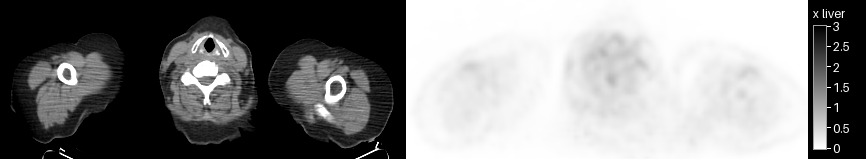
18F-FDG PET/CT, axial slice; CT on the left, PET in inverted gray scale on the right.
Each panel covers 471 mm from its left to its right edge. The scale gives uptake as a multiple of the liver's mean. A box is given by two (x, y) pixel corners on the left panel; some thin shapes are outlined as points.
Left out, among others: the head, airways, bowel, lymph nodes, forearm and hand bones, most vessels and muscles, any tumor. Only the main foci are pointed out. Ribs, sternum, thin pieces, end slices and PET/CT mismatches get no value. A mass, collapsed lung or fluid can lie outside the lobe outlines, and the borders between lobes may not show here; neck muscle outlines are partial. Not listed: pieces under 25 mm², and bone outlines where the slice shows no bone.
The slice passes through the middle of the neck.
The left deep back muscles (part) are at (213, 97)-(226, 110). Right deep back muscles (part) at (183, 96)-(196, 109). The left humerus is at (326, 75)-(345, 102), mean uptake 0.3 times the liver's. Right humerus (57, 63)-(76, 84): mean uptake 0.4 times the liver's. The left scapula is at (319, 106)-(327, 115). Cervical vertebrae (parts of two levels) at (196, 61)-(214, 75) and (194, 68)-(200, 76) and (211, 68)-(216, 75) and outline (185, 73) (189, 73) (204, 87) (212, 84) (222, 74) (228, 77) (228, 81) (214, 86) (208, 93) (209, 103) (205, 104) (205, 94) (201, 88) (195, 83) (185, 84) (182, 81).